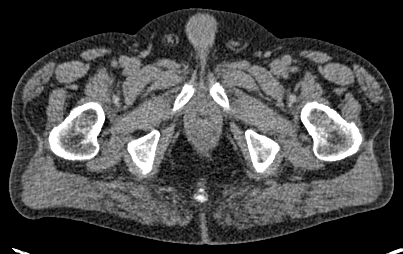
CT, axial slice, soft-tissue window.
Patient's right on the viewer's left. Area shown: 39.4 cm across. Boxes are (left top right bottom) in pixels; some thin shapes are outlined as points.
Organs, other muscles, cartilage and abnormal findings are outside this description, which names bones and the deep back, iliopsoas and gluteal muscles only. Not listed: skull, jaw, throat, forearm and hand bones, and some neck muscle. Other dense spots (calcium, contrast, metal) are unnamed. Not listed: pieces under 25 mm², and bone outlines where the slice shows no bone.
Pelvic level.
| Structure | Location |
|---|---|
| left ischium | (245 129 279 171) |
| left pubic bone | (209 82 230 111) |
| right ischium | (128 131 159 175) |
| right pubic bone | (172 85 193 111) |
| coccyx or lowest sacrum | (195 188 205 201) |
| left femur | (300 101 361 160) |
| right femur | (49 102 104 159) |
| left gluteus maximus | (218 159 376 224) |
| right gluteus maximus | (29 159 181 224) |
| left iliopsoas | (302 75 322 98) |
| right iliopsoas | (86 69 111 99) |